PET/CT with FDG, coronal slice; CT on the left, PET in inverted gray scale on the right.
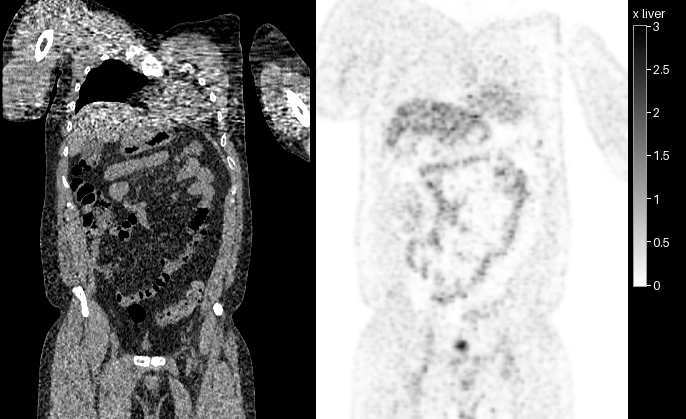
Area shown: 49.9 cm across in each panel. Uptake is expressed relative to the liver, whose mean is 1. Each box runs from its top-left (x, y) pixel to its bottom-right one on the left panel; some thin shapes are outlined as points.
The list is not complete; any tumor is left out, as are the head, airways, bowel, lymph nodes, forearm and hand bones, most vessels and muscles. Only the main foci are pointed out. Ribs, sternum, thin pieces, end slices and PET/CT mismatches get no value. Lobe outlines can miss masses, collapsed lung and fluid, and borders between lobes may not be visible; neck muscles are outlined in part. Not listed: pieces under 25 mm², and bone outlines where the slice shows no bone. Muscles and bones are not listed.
The plane lies in the front part of the trunk.
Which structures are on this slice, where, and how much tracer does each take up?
Urinary bladder at (141, 341) to (148, 349). Gallbladder (80, 141) to (103, 157): mean uptake 0.4 times the liver's. Liver (68, 103) to (172, 157): mean uptake on this slice 0.9 times the whole liver's mean. Right middle lobe, (75, 76) to (145, 113), mean uptake 0.2 times the liver's. Right upper lobe (88, 62) to (146, 83): mean uptake 0.2 times the liver's. Stomach (119, 129) to (174, 157): mean uptake 0.4 times the liver's. The right ventricle is at (150, 82) to (198, 118), mean uptake 0.7 times the liver's. Left femoral artery at (191, 349) to (196, 362). Right external iliac or femoral artery at (110, 331) to (115, 342). The left femoral vein is at (188, 357) to (190, 364). Right external iliac or femoral vein at (110, 340) to (118, 362).